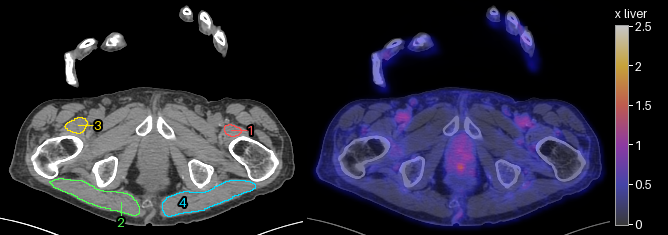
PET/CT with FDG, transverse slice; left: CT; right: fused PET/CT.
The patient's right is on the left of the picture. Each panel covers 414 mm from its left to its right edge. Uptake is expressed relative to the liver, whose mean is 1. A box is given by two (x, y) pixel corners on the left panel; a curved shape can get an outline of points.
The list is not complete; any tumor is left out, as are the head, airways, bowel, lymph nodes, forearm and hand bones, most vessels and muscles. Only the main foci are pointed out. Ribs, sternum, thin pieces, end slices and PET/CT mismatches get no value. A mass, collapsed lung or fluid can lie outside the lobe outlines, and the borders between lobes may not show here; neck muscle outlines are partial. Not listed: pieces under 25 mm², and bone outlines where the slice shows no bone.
The slice passes through the pelvis.
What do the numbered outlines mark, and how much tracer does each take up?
1: left iliopsoas, mean uptake 0.4 times the liver's
2: right gluteus maximus, mean uptake 0.2 times the liver's
3: right iliopsoas, mean uptake 0.3 times the liver's
4: left gluteus maximus, mean uptake 0.3 times the liver's
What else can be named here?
Left ischium: (188, 159)-(212, 188); mean uptake 0.4 times the liver's
Left pubic bone: (157, 116)-(176, 142); mean uptake 0.4 times the liver's
Right ischium: (93, 157)-(117, 187); mean uptake 0.3 times the liver's
Right pubic bone: (135, 116)-(151, 136); mean uptake 0.4 times the liver's
Left femur: (229, 136)-(278, 181); mean uptake 0.1 times the liver's
Right femur: (31, 135)-(82, 178); mean uptake 0.2 times the liver's